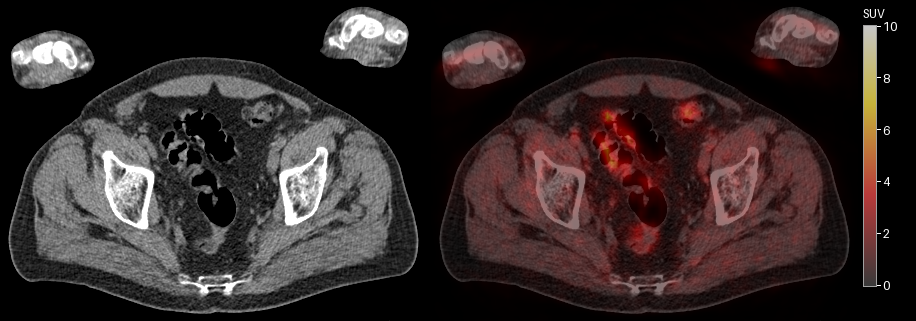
PET/CT with FDG, transverse slice; left: CT; right: fused PET/CT.
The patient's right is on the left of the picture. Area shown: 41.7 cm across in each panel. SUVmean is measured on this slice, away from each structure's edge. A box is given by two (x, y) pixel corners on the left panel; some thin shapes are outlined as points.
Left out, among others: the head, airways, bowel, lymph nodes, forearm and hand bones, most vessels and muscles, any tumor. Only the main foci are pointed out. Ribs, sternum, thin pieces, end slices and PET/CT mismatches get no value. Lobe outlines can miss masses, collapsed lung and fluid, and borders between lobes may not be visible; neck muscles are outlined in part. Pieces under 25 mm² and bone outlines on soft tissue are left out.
The slice passes through the pelvis.
Anatomy and uptake:
- Left iliac artery: (273, 136)-(286, 147)
- Right external iliac or femoral artery: (138, 134)-(148, 144)
- Left iliac vein: (266, 147)-(278, 172)
- Right external iliac or femoral vein: (147, 143)-(157, 158)
- Left gluteus maximus: (255, 219)-(385, 290); SUVmean 1.0
- Right gluteus maximus: (38, 224)-(177, 290); SUVmean 0.8
- Left gluteus medius: (336, 150)-(386, 224); SUVmean 1.1
- Right gluteus medius: (35, 154)-(80, 227); SUVmean 0.9
- Left gluteus minimus: outline (347, 147) (355, 151) (355, 175) (351, 187) (329, 215) (316, 219) (338, 175) (341, 153); SUVmean 1.1
- Right gluteus minimus: (69, 154)-(114, 219); SUVmean 1.2
- Left iliopsoas: (281, 122)-(335, 164); SUVmean 1.4
- Right iliopsoas: (95, 125)-(146, 164); SUVmean 1.4
- Left ilium and acetabulum: (279, 147)-(328, 224); SUVmean 1.2
- Right ilium and acetabulum: (102, 151)-(154, 229); SUVmean 1.1
- Sacrum: (179, 274)-(251, 293); SUVmean 0.7
Further areas of uptake in the abdomen or pelvis: (171, 141)-(186, 167), (174, 112)-(181, 121) and (253, 109)-(261, 116); brightest of these: peak SUV 5.7 in this picture.